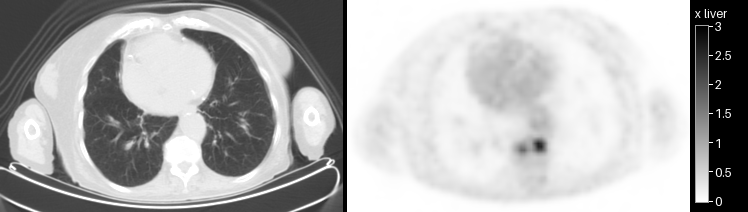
[18F]FDG PET/CT, axial slice (lung window); CT on the left, PET in inverted gray scale on the right.
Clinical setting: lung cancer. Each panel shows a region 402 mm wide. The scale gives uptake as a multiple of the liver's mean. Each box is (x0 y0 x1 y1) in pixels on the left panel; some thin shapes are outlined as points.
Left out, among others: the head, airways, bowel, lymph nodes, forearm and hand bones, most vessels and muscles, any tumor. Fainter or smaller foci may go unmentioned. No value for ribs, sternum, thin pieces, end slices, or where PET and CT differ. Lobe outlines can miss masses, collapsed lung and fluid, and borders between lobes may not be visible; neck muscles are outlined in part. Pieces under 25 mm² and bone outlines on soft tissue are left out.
Thoracic level.
| Structure | Location | Uptake |
|---|---|---|
| left lower lobe | (200 48 276 176) | mean uptake 0.1 times the liver's |
| right lower lobe | (83 98 177 186) | mean uptake 0.2 times the liver's |
| right middle lobe | (83 39 126 107) | mean uptake 0.1 times the liver's |
| left upper lobe | (181 29 240 67) | mean uptake 0.1 times the liver's |
| myocardium | outline 191,44 203,47 213,62 211,84 200,96 195,96 195,93 204,81 205,65 198,54 187,53 176,68 165,71 173,56 184,45 | - |
| left atrium | (156 85 193 111) | mean uptake 0.8 times the liver's |
| right atrium | (122 59 158 106) | mean uptake 0.7 times the liver's |
| left ventricle | (164 53 204 93) | mean uptake 0.7 times the liver's |
| right ventricle | (136 35 183 72) | mean uptake 0.7 times the liver's |
| aorta | (179 113 205 139) | mean uptake 0.8 times the liver's |
| left deep back muscles | (189 175 224 190) | mean uptake 0.4 times the liver's |
| right deep back muscles | (148 177 182 193) | mean uptake 0.3 times the liver's |
| left humerus | (304 107 318 125) | mean uptake 0.4 times the liver's |
| right humerus | (24 119 39 138) | mean uptake 0.5 times the liver's |
| vertebrae (parts of two levels) | (168 137 197 171) and (190 164 197 170) and (172 170 196 184) | - |
| right ribs | (79 86 85 100) and (78 113 82 128) and (81 143 91 165) and (109 183 129 192) | - |
| left ribs | (260 68 268 80) and (271 94 277 109) and (274 125 279 142) and (234 170 256 182) | - |
A focus of increased uptake lies at the edge of the spine, at (186 141 198 150); peak uptake 2.6 times the liver's mean. At the edge of a vertebra, degenerative change or muscle can take up FDG; infection, inflammation or a tumor can look the same.